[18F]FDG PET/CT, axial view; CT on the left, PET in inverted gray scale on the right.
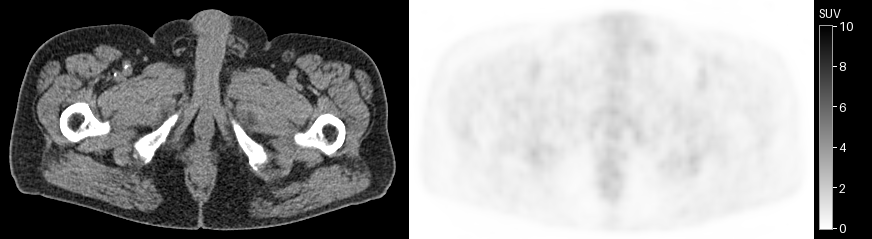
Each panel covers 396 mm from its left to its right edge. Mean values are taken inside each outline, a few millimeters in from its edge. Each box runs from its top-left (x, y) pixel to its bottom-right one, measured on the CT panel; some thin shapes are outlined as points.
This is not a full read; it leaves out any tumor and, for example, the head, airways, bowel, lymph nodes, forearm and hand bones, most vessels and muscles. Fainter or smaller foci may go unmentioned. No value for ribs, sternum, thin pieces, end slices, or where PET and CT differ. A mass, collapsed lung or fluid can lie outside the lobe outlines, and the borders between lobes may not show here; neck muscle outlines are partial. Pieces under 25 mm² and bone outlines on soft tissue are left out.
The slice passes through the pelvis.
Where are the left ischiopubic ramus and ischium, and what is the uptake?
Outline (232, 120) (239, 124) (244, 134) (259, 144) (265, 154) (265, 160) (256, 170) (238, 142); mean SUV 0.8.
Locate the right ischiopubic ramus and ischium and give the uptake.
Outline (175, 114) (176, 120) (167, 136) (146, 162) (138, 154) (135, 144) (159, 129); mean SUV 0.8.
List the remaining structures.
Left gluteus maximus: (254, 168) to (364, 214); mean SUV 0.6
Right gluteus maximus: (47, 154) to (157, 208); mean SUV 0.6
Right femur: (60, 102) to (109, 141); mean SUV 0.7
Left femur: (294, 114) to (345, 155); mean SUV 0.6